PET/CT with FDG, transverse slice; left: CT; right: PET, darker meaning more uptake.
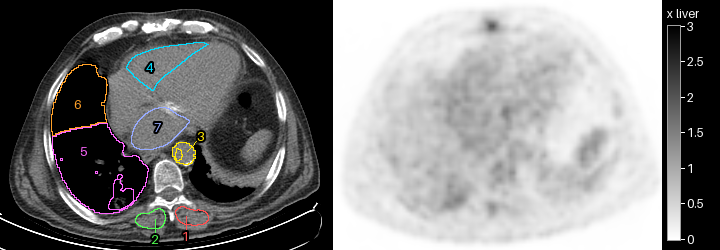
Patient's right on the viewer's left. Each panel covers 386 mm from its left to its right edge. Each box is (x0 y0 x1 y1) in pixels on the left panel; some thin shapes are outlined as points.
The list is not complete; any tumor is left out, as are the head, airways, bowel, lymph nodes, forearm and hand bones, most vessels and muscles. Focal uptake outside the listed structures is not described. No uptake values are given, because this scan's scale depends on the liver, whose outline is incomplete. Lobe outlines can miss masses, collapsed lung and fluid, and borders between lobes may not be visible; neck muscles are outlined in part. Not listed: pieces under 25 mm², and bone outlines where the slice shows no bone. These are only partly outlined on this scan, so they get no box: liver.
Lower chest and upper abdomen.
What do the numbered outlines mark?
1: left paraspinal muscles
2: right paraspinal muscles
3: aorta
4: right ventricle
5: lower lobe of the right lung
6: middle lobe of the right lung
7: left atrium
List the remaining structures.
Lower lobe of the left lung: outline 196,146 205,163 209,165 212,181 228,187 252,190 232,201 217,201 203,194 190,178 198,155
Spleen: (242 129 270 159)
Heart muscle: outline 214,43 225,44 237,53 240,60 238,78 229,100 219,114 210,123 197,125 191,121 205,110 232,69 233,59 228,52 217,49 204,55 160,99 155,94 155,88 166,75 189,57
Right atrium: (107 68 152 133)
Left ventricle: (161 50 232 120)
Sternum: (146 27 152 30)
Vertebrae (parts of two levels): (154 160 183 192) and (149 197 193 208) and (169 211 173 219)
Right ribs: (48 73 64 103) and (44 133 53 166) and outline 60,191 93,214 101,223 94,222 78,214 62,197
Left ribs: (245 47 263 66) and (276 92 285 121) and outline 281,149 284,153 280,168 272,182 264,190 266,187 265,181